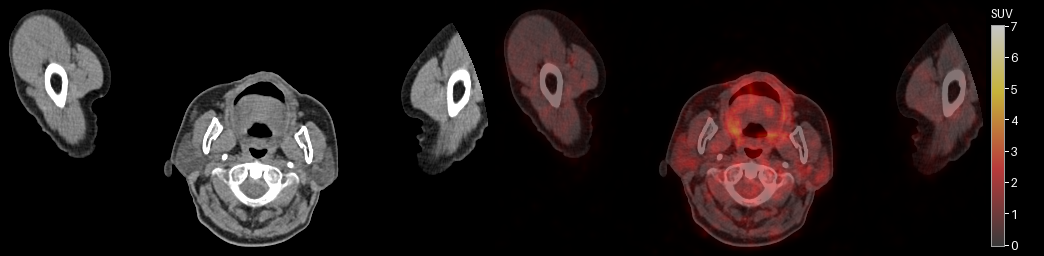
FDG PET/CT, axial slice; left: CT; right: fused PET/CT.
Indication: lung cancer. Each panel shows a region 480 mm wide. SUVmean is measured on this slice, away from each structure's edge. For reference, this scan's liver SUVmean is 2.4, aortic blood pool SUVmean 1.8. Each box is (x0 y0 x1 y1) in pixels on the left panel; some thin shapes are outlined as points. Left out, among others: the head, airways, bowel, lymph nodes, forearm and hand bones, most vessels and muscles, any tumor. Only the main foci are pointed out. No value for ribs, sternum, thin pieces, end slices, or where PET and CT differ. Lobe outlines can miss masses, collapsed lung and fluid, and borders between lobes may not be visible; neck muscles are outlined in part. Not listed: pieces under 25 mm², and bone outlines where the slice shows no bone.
Level of the upper cervical spine.
On this slice:
- Left humerus: (447 67 470 117); SUVmean 0.4
- Right humerus: (45 62 67 107); SUVmean 0.5
- Cervical vertebrae (parts of two levels): outline 240,164 253,164 246,169 246,177 238,184 239,191 250,199 261,198 270,191 270,185 263,177 265,170 260,165 278,169 281,172 280,184 287,181 285,175 288,173 295,173 298,181 280,188 266,203 250,206 243,203 228,184 230,170 and (250 164 261 177) and (213 169 224 177); SUVmean 1.6
There is a focus of increased uptake at the level of the upper neck, right of the midline, in front of the spine (peak SUV 3.9 in this picture), at (236 126 243 135).